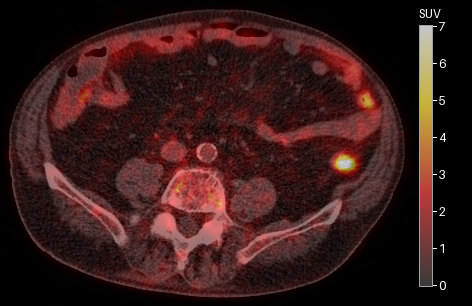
FDG PET/CT, axial view; fused image.
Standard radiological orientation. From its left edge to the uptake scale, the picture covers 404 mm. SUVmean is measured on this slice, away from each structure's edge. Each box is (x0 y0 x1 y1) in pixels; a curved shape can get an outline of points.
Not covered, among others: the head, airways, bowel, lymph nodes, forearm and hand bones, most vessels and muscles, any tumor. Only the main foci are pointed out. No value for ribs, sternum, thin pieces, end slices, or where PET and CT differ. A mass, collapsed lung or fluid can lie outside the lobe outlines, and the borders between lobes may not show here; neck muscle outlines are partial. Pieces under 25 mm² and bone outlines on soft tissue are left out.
Lower abdomen, at the iliac crests.
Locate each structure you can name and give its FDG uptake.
Outlined structures:
- Aorta: (197 143 216 161); mean SUV 1.5
- IVC: (161 140 186 161); mean SUV 1.7
- Left paraspinal muscles: (189 251 233 285); mean SUV 0.8
- Right paraspinal muscles: (130 231 174 279); mean SUV 0.8
- Left gluteus medius: (257 228 328 264); mean SUV 0.6
- Right gluteus medius: outline 50,192 65,195 93,215 105,228 108,241 97,241 64,219 50,201; mean SUV 0.6
- Left psoas muscle: (232 178 273 216); mean SUV 1.1
- Right psoas muscle: (118 158 160 201); mean SUV 0.8
- Right iliopsoas muscle: (94 195 108 205)
- Left iliac bone: outline 335,198 342,202 339,214 330,224 287,236 267,245 245,264 238,262 237,252 258,235 294,228; mean SUV 1.2
- Right iliac bone: outline 46,160 53,163 84,197 114,215 128,237 125,244 120,247 106,226 79,202 50,187 44,171; mean SUV 1.4
- Sacrum: (132 215 139 224)
- Vertebra: (161 169 233 227) and outline 169,217 184,239 191,239 204,225 211,223 213,241 197,244 187,251 182,268 178,267 178,254 171,240 157,233; mean SUV 2.1
Further areas of uptake in the abdomen or pelvis: (335 155 354 170); peak above the display maximum of SUV 7.